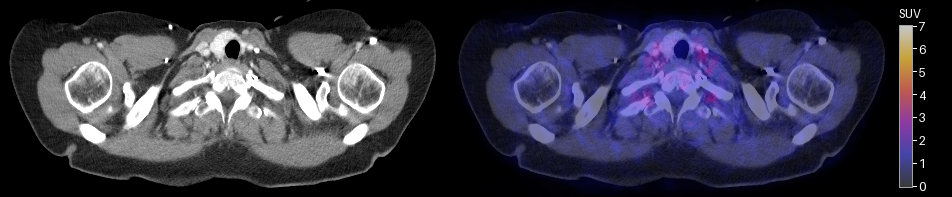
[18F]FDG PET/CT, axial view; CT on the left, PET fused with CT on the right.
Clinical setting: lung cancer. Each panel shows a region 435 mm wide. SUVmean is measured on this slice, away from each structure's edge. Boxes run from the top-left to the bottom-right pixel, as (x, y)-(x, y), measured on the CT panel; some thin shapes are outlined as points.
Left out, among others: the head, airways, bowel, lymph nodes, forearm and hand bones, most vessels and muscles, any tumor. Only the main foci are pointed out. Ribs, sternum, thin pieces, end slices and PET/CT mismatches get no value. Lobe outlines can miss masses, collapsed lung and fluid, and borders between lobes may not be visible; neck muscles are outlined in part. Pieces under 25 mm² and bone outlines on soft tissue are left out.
The slice passes through the thoracic inlet.
Structures:
Left lobe of the thyroid: (226, 31)-(247, 52)
Right lobe of the thyroid: (210, 31)-(225, 59); mean SUV 1.7
Left paraspinal muscles: (231, 111)-(258, 138); mean SUV 1.2
Right paraspinal muscles: (193, 111)-(220, 137); mean SUV 1.1
Left clavicle: (293, 83)-(320, 119); mean SUV 0.6
Right clavicle: (126, 86)-(159, 125); mean SUV 0.8
Left humerus: (337, 63)-(384, 112); mean SUV 0.7
Right humerus: (65, 61)-(112, 112); mean SUV 0.7
Left scapula: (315, 83)-(352, 117) and (344, 124)-(366, 144); mean SUV 0.8
Right scapula: outline (126, 83) (130, 85) (135, 98) (131, 110) (126, 115) (121, 110) (108, 115) (103, 114) (100, 109) (107, 103) (118, 109) (123, 106) and (81, 124)-(104, 143); mean SUV 0.7
Vertebrae (parts of two levels): outline (219, 73) (240, 76) (246, 82) (246, 94) (250, 96) (246, 106) (236, 109) (230, 117) (235, 102) (238, 99) (244, 101) (245, 98) (232, 87) (215, 89) (213, 84) and (195, 93)-(220, 115) and (215, 104)-(221, 110) and (248, 105)-(260, 117); mean SUV 1.7
Right ribs: (173, 77)-(207, 95) and (171, 97)-(200, 115)
Left ribs: (251, 75)-(283, 100) and (263, 108)-(272, 114)